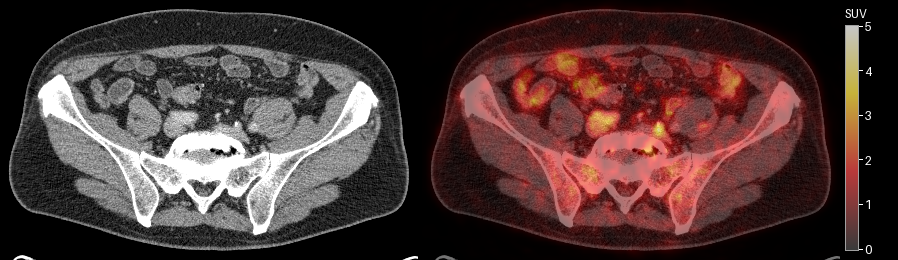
[18F]FDG PET/CT, transverse slice; CT on the left, PET fused with CT on the right.
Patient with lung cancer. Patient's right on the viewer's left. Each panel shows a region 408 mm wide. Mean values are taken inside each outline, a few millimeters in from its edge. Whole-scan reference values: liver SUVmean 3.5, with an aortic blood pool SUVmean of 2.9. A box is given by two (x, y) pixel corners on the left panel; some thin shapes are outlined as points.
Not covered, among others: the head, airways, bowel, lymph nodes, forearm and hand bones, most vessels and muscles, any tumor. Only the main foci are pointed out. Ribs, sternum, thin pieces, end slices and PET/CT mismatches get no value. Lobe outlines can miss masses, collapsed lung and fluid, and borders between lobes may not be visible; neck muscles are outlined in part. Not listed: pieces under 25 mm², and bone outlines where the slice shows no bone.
The slice passes through the pelvis.
On this slice:
Left iliac artery: (248, 122)-(257, 130)
Right iliac artery: (170, 110)-(195, 123)
Left iliac vein: (216, 125)-(247, 140)
Right iliac vein: (164, 119)-(181, 137); SUVmean about 2.3, below the liver
Left deep back muscles: (208, 202)-(244, 229); SUVmean about 0.9
Right deep back muscles: (158, 199)-(197, 224); SUVmean about 0.9
Left gluteus maximus: (276, 185)-(337, 224); SUVmean about 0.6
Right gluteus maximus: (73, 178)-(129, 215); SUVmean about 0.7
Left gluteus medius: outline (372, 119) (375, 121) (374, 141) (366, 158) (354, 170) (295, 194) (284, 195) (285, 185) (302, 164) (354, 135); SUVmean about 0.7
Right gluteus medius: outline (48, 118) (75, 128) (114, 162) (126, 182) (126, 190) (122, 192) (62, 160) (48, 138) (45, 129) (45, 119); SUVmean about 0.7
Left iliopsoas: (252, 91)-(348, 149); SUVmean about 0.9
Right iliopsoas: (78, 98)-(160, 146); SUVmean about 0.8
Left ilium: outline (358, 81) (368, 85) (377, 99) (375, 104) (371, 104) (366, 121) (348, 134) (319, 147) (295, 165) (278, 190) (274, 212) (266, 229) (255, 234) (248, 214) (247, 195) (270, 167) (270, 155) (297, 150) (323, 138) (338, 121); SUVmean about 1.6
Right ilium: outline (59, 73) (66, 79) (84, 120) (104, 138) (137, 153) (141, 170) (158, 193) (158, 203) (149, 226) (139, 223) (130, 187) (110, 151) (75, 124) (50, 112) (44, 114) (39, 91) (45, 82); SUVmean about 1.4
Sacrum: (139, 151)-(269, 214); SUVmean about 1.7
Vertebra: (170, 133)-(243, 154)